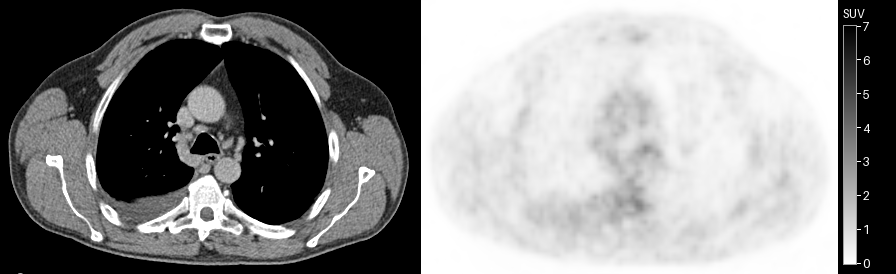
PET/CT with FDG, axial slice; left: CT; right: PET, darker meaning more uptake.
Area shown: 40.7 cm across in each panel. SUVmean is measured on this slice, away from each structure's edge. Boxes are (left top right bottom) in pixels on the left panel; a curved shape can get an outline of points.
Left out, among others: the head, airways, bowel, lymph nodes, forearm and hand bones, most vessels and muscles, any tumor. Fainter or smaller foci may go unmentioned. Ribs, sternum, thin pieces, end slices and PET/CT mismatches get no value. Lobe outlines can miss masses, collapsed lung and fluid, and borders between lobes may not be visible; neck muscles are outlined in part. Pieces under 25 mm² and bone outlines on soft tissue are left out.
Chest.
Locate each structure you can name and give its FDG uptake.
[{"structure": "left lower lobe", "location": "(232 168 312 224)", "uptake": "SUVmean about 0.6"}, {"structure": "left upper lobe", "location": "(222 42 328 197)", "uptake": "SUVmean about 0.4"}, {"structure": "right upper lobe", "location": "(96 41 221 201)", "uptake": "SUVmean about 0.5"}, {"structure": "aorta", "location": "(188 87 224 123) and (215 158 240 183)", "uptake": "SUVmean about 1.4"}, {"structure": "left deep back muscles", "location": "(210 232 247 249)", "uptake": "SUVmean about 1.1"}, {"structure": "right deep back muscles", "location": "(162 230 197 249)", "uptake": "SUVmean about 1.0"}, {"structure": "left scapula", "location": "outline 362,166 372,170 373,175 361,185 355,202 319,236 313,246 310,246 308,242 324,230 333,217 342,213 356,197 359,169"}, {"structure": "right scapula", "location": "outline 49,155 61,157 62,174 70,202 100,234 99,240 92,238 87,222 74,212 67,201 62,190 59,170 46,162"}, {"structure": "sternum", "location": "(202 24 230 42)"}, {"structure": "vertebrae (parts of two levels)", "location": "(170 176 241 234) and (199 230 207 238)", "uptake": "SUVmean about 2.2"}, {"structure": "right ribs", "location": "(93 79 118 129) and (87 156 95 189) and outline 184,199 187,202 186,209 175,214 171,221 164,225 163,231 142,231 139,227 161,218 175,209 and (101 204 120 224)"}, {"structure": "left ribs", "location": "(292 59 320 104) and (329 133 337 161) and (309 190 329 218) and outline 229,200 247,217 265,225 291,230 292,234 268,237 253,232 250,227 252,225 245,218 226,211 225,205"}]